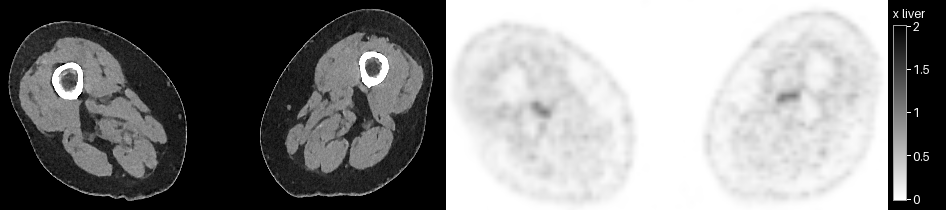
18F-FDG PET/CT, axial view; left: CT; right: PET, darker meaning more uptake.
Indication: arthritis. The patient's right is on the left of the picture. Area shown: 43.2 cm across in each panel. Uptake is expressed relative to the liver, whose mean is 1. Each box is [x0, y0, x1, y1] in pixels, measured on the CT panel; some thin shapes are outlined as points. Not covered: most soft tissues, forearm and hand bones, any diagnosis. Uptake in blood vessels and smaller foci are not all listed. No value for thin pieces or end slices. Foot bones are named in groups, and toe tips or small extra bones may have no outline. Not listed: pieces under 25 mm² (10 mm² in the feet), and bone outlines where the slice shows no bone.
The slice passes through the thighs.
[{"structure": "left femur", "location": "[359, 51, 389, 87]", "uptake": "mean uptake 0.1 times the liver's"}, {"structure": "right femur", "location": "[52, 62, 83, 99]", "uptake": "mean uptake 0.1 times the liver's"}]